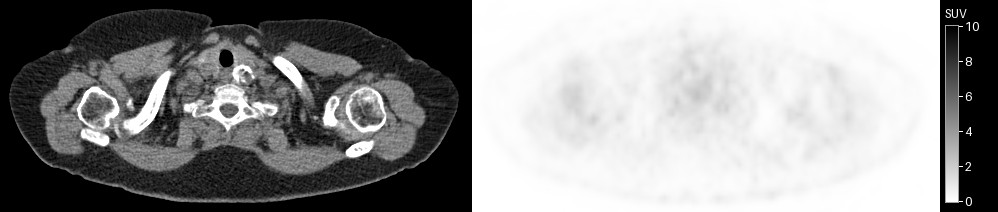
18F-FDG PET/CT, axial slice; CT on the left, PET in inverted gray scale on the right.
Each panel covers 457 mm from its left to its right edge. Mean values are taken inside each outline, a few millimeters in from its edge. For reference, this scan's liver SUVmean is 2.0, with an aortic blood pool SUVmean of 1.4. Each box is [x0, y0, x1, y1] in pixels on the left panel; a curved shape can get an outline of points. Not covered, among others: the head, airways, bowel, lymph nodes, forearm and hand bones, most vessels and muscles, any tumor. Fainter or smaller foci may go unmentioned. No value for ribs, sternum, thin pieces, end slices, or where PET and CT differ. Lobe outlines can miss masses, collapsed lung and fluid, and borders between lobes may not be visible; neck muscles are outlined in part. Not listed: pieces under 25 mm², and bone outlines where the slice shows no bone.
The slice passes through the thoracic inlet.
The left thyroid lobe is at [225, 45, 250, 62], SUVmean about 0.9, below the liver. The right thyroid lobe is at [207, 45, 224, 75], SUVmean about 1.3, below the liver. The left deep back muscles are at [233, 122, 260, 146], SUVmean about 0.7. Right deep back muscles, [195, 119, 221, 143], SUVmean about 0.8. Left clavicle, outline 276,56 285,59 296,69 302,80 303,92 275,64 273,59, SUVmean about 0.6. Right clavicle outline 168,70 170,75 152,119 134,133 117,133 115,123 140,112 155,84: SUVmean about 0.8. Left humerus [346, 87, 386, 132]: SUVmean about 0.8. Right humerus [77, 86, 118, 130]: SUVmean about 1.2. Left scapula [322, 99, 350, 131] and [346, 140, 373, 156]: SUVmean about 0.8. The right scapula is at [82, 120, 115, 145], SUVmean about 1.0. Vertebrae (parts of two levels) [215, 84, 243, 97] and [193, 99, 263, 129]: SUVmean about 1.4. Right rib: [184, 101, 203, 110]. The left rib is at [251, 103, 277, 115].